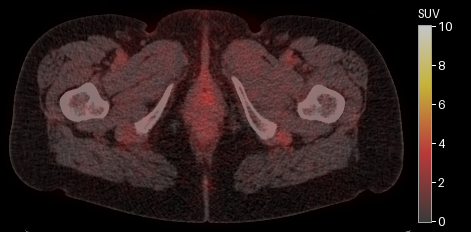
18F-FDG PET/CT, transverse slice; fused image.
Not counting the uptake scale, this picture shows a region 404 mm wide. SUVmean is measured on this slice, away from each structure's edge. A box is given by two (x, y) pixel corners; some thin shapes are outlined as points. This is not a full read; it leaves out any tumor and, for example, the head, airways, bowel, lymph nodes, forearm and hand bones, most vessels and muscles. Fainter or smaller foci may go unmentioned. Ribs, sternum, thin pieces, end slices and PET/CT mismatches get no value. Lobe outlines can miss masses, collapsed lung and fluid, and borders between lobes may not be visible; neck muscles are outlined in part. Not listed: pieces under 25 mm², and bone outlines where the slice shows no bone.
Pelvis.
The left gluteus maximus is at (239, 131)-(353, 192), SUVmean about 0.5. Right gluteus maximus (53, 127)-(173, 187): SUVmean about 0.5. Left inferior pubic (ischiopubic) ramus and ischium, outline (231, 76) (241, 82) (256, 112) (275, 124) (272, 137) (262, 138) (253, 129), SUVmean about 1.0. Right inferior pubic (ischiopubic) ramus and ischium at outline (171, 84) (169, 97) (161, 114) (147, 132) (139, 134) (134, 122) (150, 114). The left femur is at (298, 84)-(344, 123), SUVmean about 0.8. Right femur, (59, 83)-(108, 121), SUVmean about 0.8.